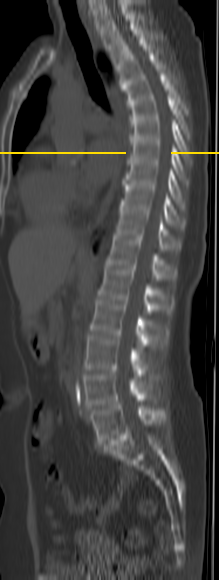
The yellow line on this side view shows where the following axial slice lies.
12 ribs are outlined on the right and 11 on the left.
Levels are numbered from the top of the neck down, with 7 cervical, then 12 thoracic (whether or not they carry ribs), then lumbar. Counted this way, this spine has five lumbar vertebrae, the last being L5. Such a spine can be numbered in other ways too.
The slice is at T8.
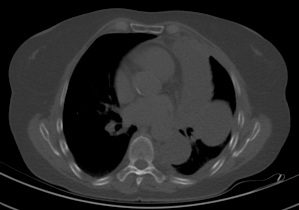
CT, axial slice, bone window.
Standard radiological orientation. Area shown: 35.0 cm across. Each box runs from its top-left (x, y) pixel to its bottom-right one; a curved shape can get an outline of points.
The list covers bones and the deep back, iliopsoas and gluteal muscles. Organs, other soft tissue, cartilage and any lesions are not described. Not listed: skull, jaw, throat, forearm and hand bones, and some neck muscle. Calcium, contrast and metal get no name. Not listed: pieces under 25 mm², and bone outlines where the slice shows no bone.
On this slice:
Part of T7: (136, 177) to (141, 183)
T8: (117, 136) to (163, 182)
Sternum: (130, 23) to (163, 32)
Left scapula: (232, 123) to (260, 157)
Right scapula: (40, 124) to (59, 155)
Left paraspinal muscles: (142, 176) to (171, 190)
Right paraspinal muscles: (115, 176) to (135, 189)
Right ribs: (60, 84) to (67, 105) and (57, 120) to (62, 132) and (60, 141) to (68, 155) and (70, 163) to (81, 178) and (94, 176) to (111, 184)
Left ribs: (232, 76) to (239, 94) and (238, 112) to (243, 127) and (229, 135) to (237, 149) and (209, 160) to (223, 175) and (164, 175) to (192, 184)